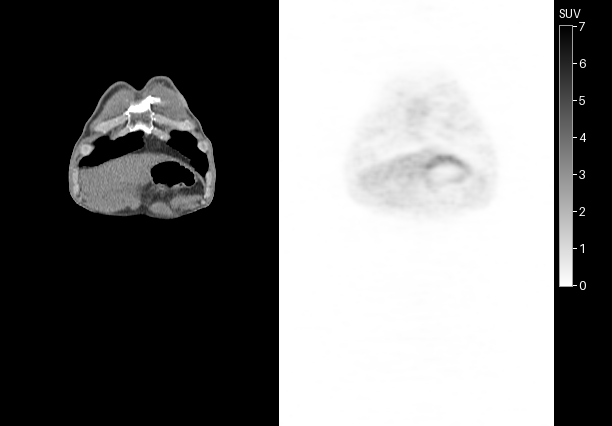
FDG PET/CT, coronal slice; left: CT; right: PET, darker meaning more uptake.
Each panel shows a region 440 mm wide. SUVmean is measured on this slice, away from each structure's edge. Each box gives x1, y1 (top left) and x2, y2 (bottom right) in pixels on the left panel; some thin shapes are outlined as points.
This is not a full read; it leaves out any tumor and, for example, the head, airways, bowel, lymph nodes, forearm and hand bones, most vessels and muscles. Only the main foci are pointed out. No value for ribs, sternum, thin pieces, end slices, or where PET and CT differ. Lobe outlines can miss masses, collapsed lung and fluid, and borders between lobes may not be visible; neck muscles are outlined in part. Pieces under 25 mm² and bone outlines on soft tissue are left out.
The plane lies in the front part of the trunk.
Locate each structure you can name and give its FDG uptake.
On this slice:
- Liver: x1=81 y1=154 x2=166 y2=205; SUVmean 1.3
- Left lower lobe: x1=199 y1=171 x2=204 y2=174
- Right middle lobe: x1=80 y1=133 x2=141 y2=164; SUVmean 0.3
- Left upper lobe: x1=169 y1=131 x2=206 y2=172; SUVmean 0.3
- Stomach: x1=149 y1=160 x2=194 y2=187; SUVmean 0.9
- Sternum: x1=127 y1=98 x2=151 y2=132